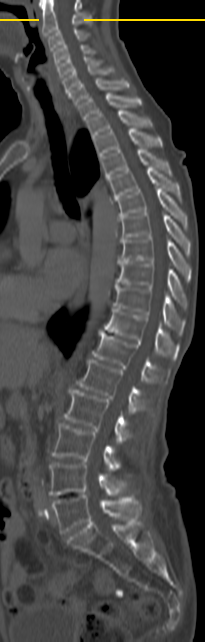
The yellow line on this side view shows where the following axial slice lies.
The line crosses the C2 vertebral body.
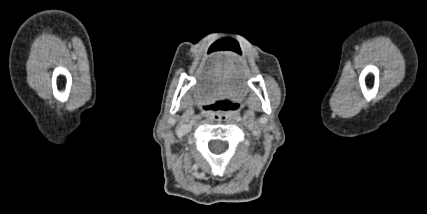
Transverse CT slice, soft-tissue window.
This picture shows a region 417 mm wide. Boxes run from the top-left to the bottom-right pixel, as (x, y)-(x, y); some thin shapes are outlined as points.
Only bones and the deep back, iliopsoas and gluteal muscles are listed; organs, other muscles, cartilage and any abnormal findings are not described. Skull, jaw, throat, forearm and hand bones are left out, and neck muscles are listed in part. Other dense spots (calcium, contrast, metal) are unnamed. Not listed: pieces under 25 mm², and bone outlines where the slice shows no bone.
[{"structure": "C2 vertebra", "location": "(195, 124)-(242, 175)"}, {"structure": "left humerus", "location": "(360, 64)-(378, 100)"}, {"structure": "right humerus", "location": "(52, 66)-(71, 102)"}]